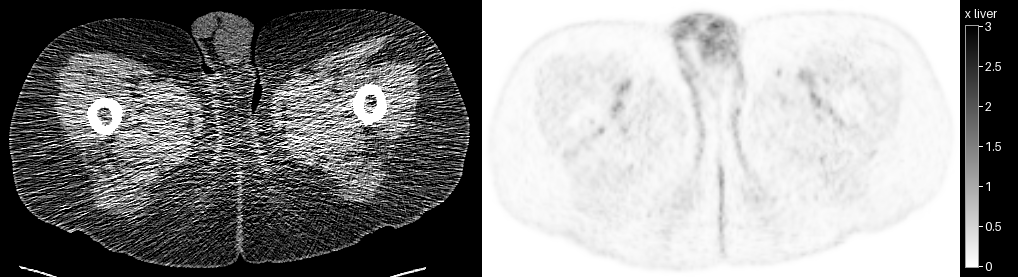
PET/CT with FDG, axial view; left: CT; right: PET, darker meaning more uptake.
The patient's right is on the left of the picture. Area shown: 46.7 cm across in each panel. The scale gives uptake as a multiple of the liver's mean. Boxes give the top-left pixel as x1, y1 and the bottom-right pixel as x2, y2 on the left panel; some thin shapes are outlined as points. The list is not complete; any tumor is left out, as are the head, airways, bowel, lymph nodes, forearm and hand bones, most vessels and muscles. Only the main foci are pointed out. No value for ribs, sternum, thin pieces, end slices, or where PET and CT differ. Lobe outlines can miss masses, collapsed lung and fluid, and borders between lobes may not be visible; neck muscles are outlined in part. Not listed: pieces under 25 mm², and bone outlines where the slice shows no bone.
Upper thighs.
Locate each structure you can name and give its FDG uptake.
| Structure | Location | Uptake |
|---|---|---|
| left gluteus maximus | x1=347 y1=160 x2=380 y2=198 | about 0.2 x liver |
| right gluteus maximus | x1=95 y1=168 x2=144 y2=210 | about 0.2 x liver |
| left femur | x1=352 y1=84 x2=386 y2=124 | about 0.1 x liver |
| right femur | x1=86 y1=97 x2=122 y2=135 | about 0.1 x liver |